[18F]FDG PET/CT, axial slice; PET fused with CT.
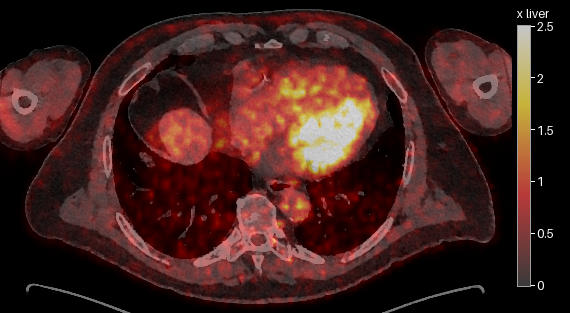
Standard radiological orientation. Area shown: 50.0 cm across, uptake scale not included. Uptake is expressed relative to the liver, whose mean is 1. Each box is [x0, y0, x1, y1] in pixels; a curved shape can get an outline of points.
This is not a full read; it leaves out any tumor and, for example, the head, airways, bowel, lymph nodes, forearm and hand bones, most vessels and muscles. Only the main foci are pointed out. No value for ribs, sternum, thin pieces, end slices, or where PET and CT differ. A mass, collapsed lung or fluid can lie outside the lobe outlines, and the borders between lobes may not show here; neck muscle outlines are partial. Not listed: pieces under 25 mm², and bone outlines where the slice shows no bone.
Lower chest and upper abdomen.
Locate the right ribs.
Outline 144,65 148,67 143,78 125,94 118,96 118,89 124,80 and [103, 137, 111, 178] and outline 118,214 136,232 154,256 170,264 147,255 127,238 118,224 and outline 236,228 240,232 240,238 224,257 208,264 193,265 194,261 223,244.
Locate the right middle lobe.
At [113, 93, 135, 150] and [144, 62, 163, 78].
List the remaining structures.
Liver: [156, 107, 212, 166]; here 0.9 times the whole liver's mean
Left ventricle: [289, 91, 370, 159]; mean uptake 2.4 times the liver's
Left humerus: [473, 75, 498, 98]; mean uptake 0.2 times the liver's
Vertebrae (parts of two levels): [226, 194, 291, 261] and [253, 256, 261, 270]; mean uptake 0.6 times the liver's
Left atrium: [257, 137, 307, 173]; mean uptake 0.7 times the liver's
Inferior vena cava: [232, 138, 243, 150]
Right lower lobe: [112, 145, 251, 258]; mean uptake 0.3 times the liver's
Left upper lobe: outline 391,93 397,96 403,116 406,153 401,178 381,167 351,167 361,161 393,126 388,110; mean uptake 0.1 times the liver's
Left ribs: [383, 69, 407, 104] and [403, 143, 413, 188] and outline 391,219 384,235 376,244 350,261 340,261 356,252 386,220 and [276, 229, 284, 238] and [287, 243, 325, 263]
Left deep back muscles: [264, 256, 319, 278]; mean uptake 0.4 times the liver's
Left lower lobe: [295, 167, 400, 255]; mean uptake 0.3 times the liver's
Myocardium: outline 357,79 367,83 377,95 379,118 376,125 367,141 347,162 333,168 314,167 311,160 327,159 354,138 369,116 371,102 359,90 337,91 301,118 288,133 286,119 324,86; mean uptake 1.2 times the liver's
Right humerus: [10, 88, 37, 113]; mean uptake 0.3 times the liver's
Sternum: [266, 40, 279, 47]
Right ventricle: [260, 62, 359, 119]; mean uptake 1.1 times the liver's
Aorta: [281, 190, 311, 221]; mean uptake 1.0 times the liver's
Right deep back muscles: [200, 257, 251, 278]; mean uptake 0.4 times the liver's
Right atrium: [228, 85, 280, 150]; mean uptake 0.8 times the liver's